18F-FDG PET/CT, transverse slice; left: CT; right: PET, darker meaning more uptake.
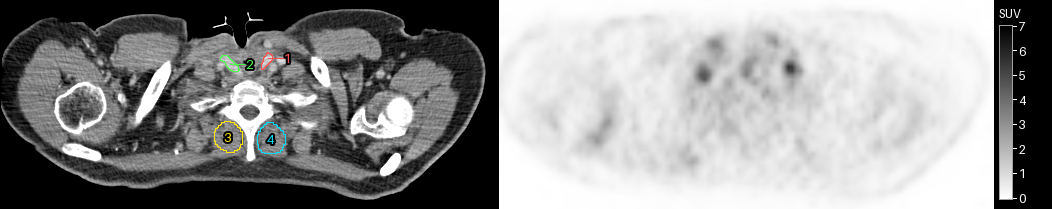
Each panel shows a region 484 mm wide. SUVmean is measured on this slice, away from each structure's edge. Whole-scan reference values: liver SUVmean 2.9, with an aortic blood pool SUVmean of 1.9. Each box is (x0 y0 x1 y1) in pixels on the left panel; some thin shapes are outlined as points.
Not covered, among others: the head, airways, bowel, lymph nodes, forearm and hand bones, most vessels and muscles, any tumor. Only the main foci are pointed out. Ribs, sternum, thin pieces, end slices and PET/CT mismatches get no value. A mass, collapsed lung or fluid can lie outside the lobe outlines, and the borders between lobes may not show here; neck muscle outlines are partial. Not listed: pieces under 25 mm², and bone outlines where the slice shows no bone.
Lower neck and top of the chest.
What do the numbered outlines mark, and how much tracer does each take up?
1: left thyroid lobe
2: right thyroid lobe
3: right deep back muscles, SUVmean 1.3
4: left deep back muscles, SUVmean 1.1
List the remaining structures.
Left clavicle: (312 58 331 89); SUVmean 0.8
Right clavicle: outline 165,63 169,64 169,73 155,102 133,125 133,116 142,97; SUVmean 0.6
Left humerus: (382 95 413 131); SUVmean 0.8
Right humerus: (55 81 105 134); SUVmean 0.7
Left scapula: (351 107 403 138) and (381 153 401 174); SUVmean 0.8
Right scapula: (63 143 99 160); SUVmean 1.0
Vertebrae (parts of two levels): (234 81 263 92) and outline 260,93 277,112 257,125 251,141 254,158 248,160 248,136 236,120 218,111 228,107 235,94 256,96; SUVmean 1.2
Right rib: (192 99 220 110)
Left ribs: (273 94 314 106) and (301 122 314 126)
There is a focus of increased uptake in the lower neck, left of the midline (peak SUV 5.6 in this picture), at (286 63 296 73). A focus of increased uptake lies in the lower neck, right of the midline, at (200 70 209 80); peak SUV 4.6 in this picture.